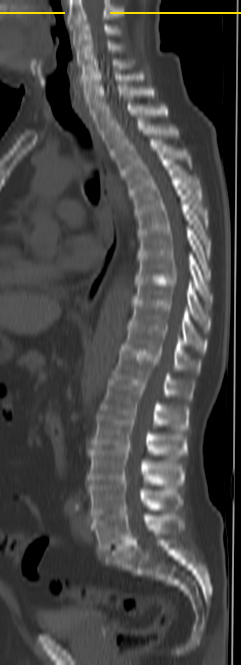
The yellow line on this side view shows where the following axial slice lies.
The line crosses the C2 vertebral body.
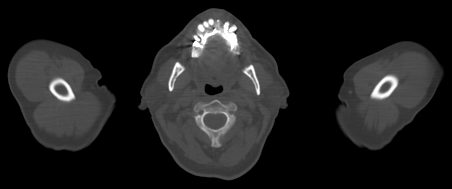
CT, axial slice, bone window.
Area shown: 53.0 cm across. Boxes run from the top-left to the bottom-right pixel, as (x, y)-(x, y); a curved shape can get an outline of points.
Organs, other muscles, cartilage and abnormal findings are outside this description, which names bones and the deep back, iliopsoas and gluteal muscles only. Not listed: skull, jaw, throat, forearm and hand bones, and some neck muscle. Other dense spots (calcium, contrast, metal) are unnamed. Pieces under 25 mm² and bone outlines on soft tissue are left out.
Structures:
- C2 vertebra: (194, 100)-(236, 146)
- Left humerus: (371, 74)-(398, 99)
- Right humerus: (49, 77)-(74, 102)